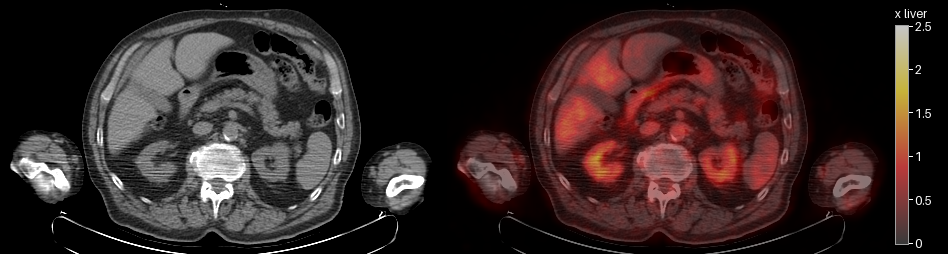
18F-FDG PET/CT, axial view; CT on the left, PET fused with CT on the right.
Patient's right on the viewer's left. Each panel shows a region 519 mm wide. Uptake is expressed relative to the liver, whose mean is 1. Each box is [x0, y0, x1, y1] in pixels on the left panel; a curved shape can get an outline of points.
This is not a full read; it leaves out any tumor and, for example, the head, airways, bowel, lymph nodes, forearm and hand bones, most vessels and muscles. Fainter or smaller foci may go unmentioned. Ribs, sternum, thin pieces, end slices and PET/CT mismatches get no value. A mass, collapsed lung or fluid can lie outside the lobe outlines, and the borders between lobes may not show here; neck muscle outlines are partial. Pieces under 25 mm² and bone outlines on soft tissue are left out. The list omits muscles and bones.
The slice passes through the abdomen.
| Structure | Location | Uptake |
|---|---|---|
| gallbladder | [136, 84, 169, 112] | mean uptake 0.3 times the liver's |
| left kidney | [251, 143, 288, 181] | mean uptake 0.9 times the liver's |
| right kidney | [136, 141, 176, 181] | mean uptake 1.1 times the liver's |
| liver | outline 209,32 222,34 231,38 232,42 220,47 209,57 207,67 199,77 187,78 182,74 183,85 172,94 163,95 153,88 137,83 137,94 154,107 155,115 146,123 139,138 129,142 117,153 110,153 108,119 111,107 115,98 131,81 132,70 152,48 167,38 172,41 169,60 176,70 174,56 179,41 187,34 | here 0.7 times the whole liver's mean |
| pancreas | outline 232,88 240,88 246,93 248,92 253,92 255,95 261,98 264,97 267,98 268,100 271,101 271,103 273,105 273,109 276,111 277,113 277,119 280,121 280,123 278,124 279,125 283,125 286,124 288,121 297,121 297,122 300,124 300,132 301,133 300,136 293,137 292,138 288,136 278,136 277,135 272,135 271,133 266,131 263,126 263,118 261,117 261,114 259,111 257,110 257,106 254,103 251,104 248,103 245,99 242,99 241,100 232,100 230,103 227,103 226,104 218,103 217,101 208,101 207,103 203,106 203,108 201,109 201,106 203,105 205,102 212,100 213,97 216,95 219,95 220,93 222,93 225,89 231,89 and [293, 145, 299, 151] | mean uptake 0.5 times the liver's |
| spleen | [296, 132, 331, 188] | mean uptake 0.6 times the liver's |
| stomach | [209, 50, 277, 99] | mean uptake 0.5 times the liver's |
| aorta | [223, 124, 237, 140] | mean uptake 0.8 times the liver's |
| inferior vena cava | [192, 121, 212, 135] | - |
| portal and splenic vein | outline 208,102 217,102 222,105 240,102 253,110 254,117 237,106 230,105 219,106 212,112 202,110 | - |